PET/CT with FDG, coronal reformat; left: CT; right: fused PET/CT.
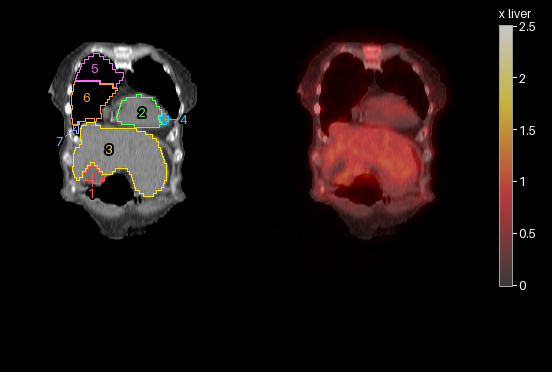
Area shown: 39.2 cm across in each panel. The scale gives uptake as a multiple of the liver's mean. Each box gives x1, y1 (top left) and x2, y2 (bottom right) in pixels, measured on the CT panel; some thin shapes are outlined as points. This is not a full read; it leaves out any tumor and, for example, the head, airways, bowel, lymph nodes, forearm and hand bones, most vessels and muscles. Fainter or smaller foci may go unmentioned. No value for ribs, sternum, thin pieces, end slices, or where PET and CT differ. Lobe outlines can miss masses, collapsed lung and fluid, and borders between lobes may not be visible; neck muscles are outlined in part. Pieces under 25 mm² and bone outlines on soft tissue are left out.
The plane lies in the front part of the trunk.
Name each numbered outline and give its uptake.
1: gallbladder, mean uptake 0.9 times the liver's
2: right ventricle, mean uptake 0.6 times the liver's
3: liver, mean uptake on this slice 0.9 times the whole liver's mean
4: myocardium
5: right upper lobe, mean uptake 0.2 times the liver's
6: right middle lobe, mean uptake 0.2 times the liver's
7: right lower lobe
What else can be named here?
Left upper lobe: x1=127 y1=59 x2=179 y2=118; mean uptake 0.2 times the liver's
Sternum: x1=114 y1=47 x2=131 y2=68
Right ribs: x1=75 y1=63 x2=79 y2=71 and x1=68 y1=88 x2=71 y2=93 and x1=66 y1=103 x2=70 y2=112 and x1=69 y1=131 x2=76 y2=140 and x1=64 y1=153 x2=66 y2=158
Left ribs: x1=164 y1=66 x2=168 y2=74 and x1=176 y1=88 x2=179 y2=93 and x1=179 y1=106 x2=183 y2=115 and x1=170 y1=128 x2=176 y2=140 and x1=176 y1=150 x2=181 y2=158